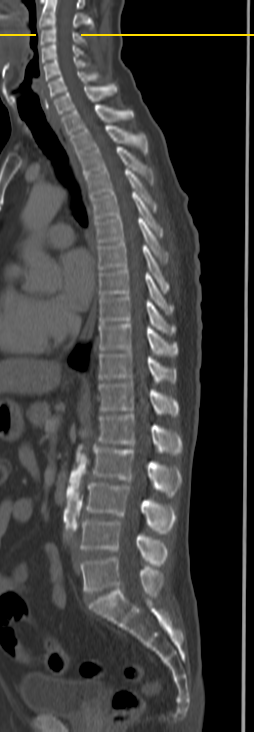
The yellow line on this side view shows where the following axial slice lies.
The line crosses the C3 vertebral body.
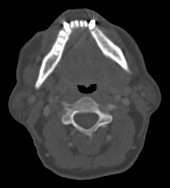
Transverse CT slice, bone window.
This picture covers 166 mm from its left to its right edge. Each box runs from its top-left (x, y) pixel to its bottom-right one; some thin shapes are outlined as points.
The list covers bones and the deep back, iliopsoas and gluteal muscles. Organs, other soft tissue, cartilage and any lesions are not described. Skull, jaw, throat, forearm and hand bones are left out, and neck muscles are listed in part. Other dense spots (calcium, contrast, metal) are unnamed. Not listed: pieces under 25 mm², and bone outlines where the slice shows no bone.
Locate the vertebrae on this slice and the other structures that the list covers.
On this slice:
C3 vertebra: (62, 96) to (115, 135)